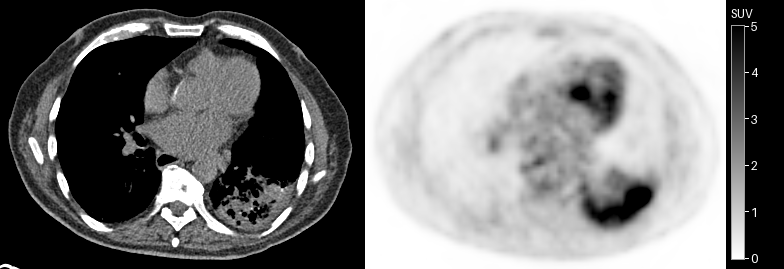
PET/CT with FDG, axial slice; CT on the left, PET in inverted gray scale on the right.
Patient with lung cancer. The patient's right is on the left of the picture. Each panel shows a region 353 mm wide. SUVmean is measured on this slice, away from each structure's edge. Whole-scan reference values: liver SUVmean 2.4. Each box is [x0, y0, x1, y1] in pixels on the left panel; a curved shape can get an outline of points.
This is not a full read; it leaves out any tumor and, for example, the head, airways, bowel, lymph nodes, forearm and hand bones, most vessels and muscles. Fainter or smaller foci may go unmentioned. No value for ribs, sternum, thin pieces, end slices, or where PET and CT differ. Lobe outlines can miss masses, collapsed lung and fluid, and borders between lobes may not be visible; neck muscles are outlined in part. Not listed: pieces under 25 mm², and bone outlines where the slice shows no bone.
The slice passes through the chest.
[{"structure": "lower lobe of the left lung", "location": "[255, 162, 279, 173] and [230, 158, 247, 175]"}, {"structure": "lower lobe of the right lung", "location": "[71, 150, 160, 223]", "uptake": "mean SUV 0.7, well below the liver"}, {"structure": "middle lobe of the right lung", "location": "outline 164,39 190,39 194,43 146,79 141,90 141,121 130,132 124,133 121,149 107,157 94,154 71,130 68,117 71,96 90,79 119,76 129,70", "uptake": "mean SUV 0.5, well below the liver"}, {"structure": "upper lobe of the left lung", "location": "[224, 39, 303, 172]", "uptake": "mean SUV 0.6, well below the liver"}, {"structure": "upper lobe of the right lung", "location": "outline 141,36 163,40 129,69 119,75 90,78 70,96 67,117 72,134 88,151 106,158 90,171 77,189 71,190 58,154 56,121 74,71 94,48 and [129, 113, 135, 126]", "uptake": "mean SUV 0.5, well below the liver"}, {"structure": "heart muscle", "location": "outline 236,56 254,62 263,82 254,114 241,123 233,123 228,116 241,107 250,94 251,79 247,71 243,67 231,70 226,83 215,94 205,87 222,65", "uptake": "mean SUV 3.4, above the liver"}, {"structure": "left atrium", "location": "[158, 108, 227, 155]", "uptake": "mean SUV 1.9, below the liver"}, {"structure": "right atrium", "location": "[142, 71, 169, 112]", "uptake": "mean SUV 1.7, below the liver"}, {"structure": "left ventricle", "location": "[201, 68, 250, 115]", "uptake": "mean SUV 3.3, above the liver"}, {"structure": "right ventricle", "location": "[179, 48, 229, 83]", "uptake": "mean SUV 1.5, below the liver"}, {"structure": "aorta", "location": "[170, 85, 200, 112] and [191, 159, 217, 181]", "uptake": "mean SUV 1.9, below the liver"}, {"structure": "left paraspinal muscles", "location": "[182, 222, 221, 244]", "uptake": "mean SUV 1.1"}, {"structure": "right paraspinal muscles", "location": "[135, 219, 170, 241]", "uptake": "mean SUV 1.1"}, {"structure": "left scapula", "location": "[314, 172, 324, 180]"}, {"structure": "right scapula", "location": "[29, 138, 42, 162]"}, {"structure": "sternum", "location": "[164, 23, 204, 35]"}, {"structure": "vertebrae (parts of three levels)", "location": "[161, 171, 197, 203] and [162, 208, 169, 212] and [185, 208, 194, 215] and [161, 213, 195, 229] and [171, 238, 178, 246]"}, {"structure": "right ribs", "location": "outline 111,30 115,30 111,41 93,47 73,66 74,61 85,48 89,47 99,36 109,33 and [50, 99, 60, 120] and [48, 138, 55, 160] and [58, 173, 67, 198] and [151, 196, 162, 214] and [82, 216, 110, 231]"}, {"structure": "left ribs", "location": "[250, 33, 278, 60] and [302, 101, 309, 127] and [305, 144, 312, 164] and [298, 171, 306, 195] and outline 201,200 206,211 234,234 224,233 211,227 196,209 196,204 and [259, 208, 289, 237]"}]
An area of increased uptake lies in the chest, left of the midline, covering [218, 182, 288, 226]; peak above the display maximum of SUV 5.